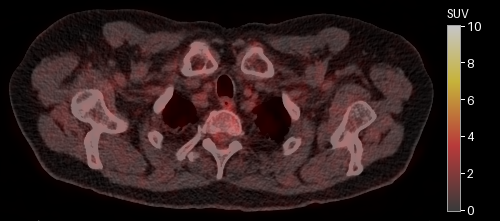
18F-FDG PET/CT, axial slice; PET fused with CT.
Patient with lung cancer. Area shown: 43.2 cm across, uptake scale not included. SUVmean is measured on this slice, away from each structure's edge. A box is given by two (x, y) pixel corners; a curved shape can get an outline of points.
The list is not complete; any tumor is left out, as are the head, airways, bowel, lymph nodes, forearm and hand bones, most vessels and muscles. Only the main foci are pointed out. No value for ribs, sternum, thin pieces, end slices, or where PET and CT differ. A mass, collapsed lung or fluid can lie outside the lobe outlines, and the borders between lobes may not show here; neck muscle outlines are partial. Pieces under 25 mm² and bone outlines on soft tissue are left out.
Lower neck and top of the chest.
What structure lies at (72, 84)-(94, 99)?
Right humerus.
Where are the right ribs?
At (153, 89)-(172, 112) and (178, 128)-(203, 158) and (149, 132)-(161, 148).
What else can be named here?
Upper lobe of the right lung: (164, 98)-(194, 128)
Upper lobe of the left lung: (255, 101)-(289, 138)
Left ribs: (282, 96)-(298, 120) and (282, 138)-(300, 154)
Vertebrae (parts of two levels): (204, 110)-(240, 135) and (204, 139)-(212, 145) and outline (202, 144) (214, 146) (218, 150) (226, 150) (230, 144) (240, 144) (241, 148) (226, 159) (221, 175) (218, 177) (218, 162) and (189, 152)-(198, 158); mean SUV 1.8
Left clavicle: (241, 47)-(274, 77); mean SUV 1.2
Right clavicle: (180, 42)-(216, 75); mean SUV 1.3
Left scapula: (329, 100)-(375, 174); mean SUV 1.1
Left paraspinal muscles: (227, 155)-(258, 180); mean SUV 0.7
Right scapula: (71, 89)-(128, 168); mean SUV 1.0
Right paraspinal muscles: (186, 153)-(215, 177); mean SUV 0.7